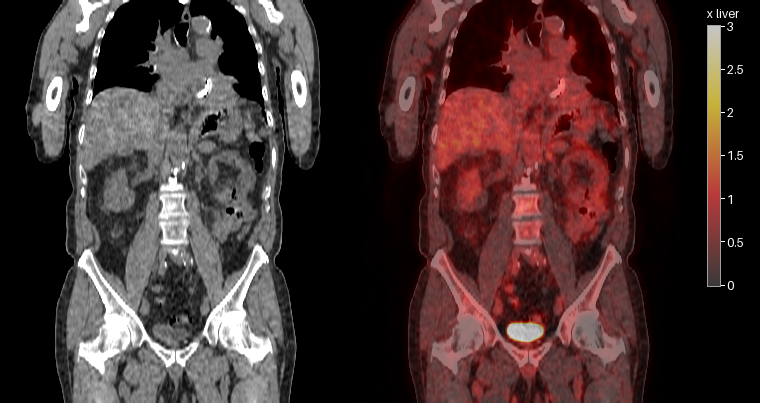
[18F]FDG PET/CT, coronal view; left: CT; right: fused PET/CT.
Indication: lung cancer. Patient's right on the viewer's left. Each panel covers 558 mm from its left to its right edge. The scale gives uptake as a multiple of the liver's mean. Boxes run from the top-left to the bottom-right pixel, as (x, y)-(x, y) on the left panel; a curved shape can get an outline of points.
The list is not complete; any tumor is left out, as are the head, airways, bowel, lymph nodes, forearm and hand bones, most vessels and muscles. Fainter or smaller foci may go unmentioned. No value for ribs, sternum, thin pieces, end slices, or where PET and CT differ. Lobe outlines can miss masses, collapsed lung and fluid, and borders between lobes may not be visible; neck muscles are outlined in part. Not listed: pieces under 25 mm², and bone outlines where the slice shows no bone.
The plane lies in the middle of the trunk.
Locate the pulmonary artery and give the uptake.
At (158, 50)-(187, 61) and (197, 41)-(212, 55); mean uptake 0.7 times the liver's.
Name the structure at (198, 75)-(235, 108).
Myocardium, mean uptake 0.8 times the liver's.
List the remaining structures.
Right iliac vein: (158, 247)-(165, 261)
Right lower lobe: (94, 78)-(152, 90)
Left scapula: (258, 0)-(282, 24); mean uptake 0.5 times the liver's
Left iliopsoas: outline (189, 197) (195, 197) (198, 206) (198, 218) (214, 244) (222, 283) (225, 283) (229, 275) (233, 275) (234, 272) (241, 269) (245, 265) (246, 259) (248, 259) (248, 265) (242, 277) (239, 278) (237, 283) (231, 287) (231, 290) (217, 305) (211, 305) (207, 287) (196, 265) (191, 233) (191, 212) (188, 208) and (235, 359)-(248, 377); mean uptake 0.3 times the liver's
Right middle lobe: (95, 56)-(157, 80); mean uptake 0.3 times the liver's
Pancreas: (197, 141)-(215, 152); mean uptake 0.8 times the liver's
Left humerus: (292, 72)-(305, 105); mean uptake 0.3 times the liver's
Right scapula: outline (78, 0) (87, 0) (88, 3) (109, 0) (109, 2) (98, 5) (97, 8) (90, 12) (87, 30) (76, 30) (76, 25) (82, 22) (84, 18); mean uptake 0.4 times the liver's
Stomach: (194, 106)-(242, 143); mean uptake 0.8 times the liver's
Left external iliac vein: (200, 303)-(208, 315)
Right gluteus minimus: (87, 278)-(101, 330); mean uptake 0.4 times the liver's
Right ilium, acetabulum and superior pubic ramus: outline (84, 250) (90, 250) (99, 274) (102, 275) (121, 302) (128, 306) (129, 309) (132, 309) (138, 321) (141, 322) (149, 340) (153, 344) (163, 347) (164, 350) (171, 350) (173, 353) (171, 365) (166, 365) (164, 359) (152, 349) (146, 340) (141, 346) (133, 346) (131, 334) (127, 330) (124, 330) (123, 327) (118, 327) (117, 324) (106, 324) (106, 306) (100, 296) (98, 287) (88, 272) (78, 265); mean uptake 0.7 times the liver's
Right external iliac artery: (143, 297)-(149, 305)
Left gluteus minimus: (246, 275)-(264, 330); mean uptake 0.3 times the liver's
Left ribs: (235, 6)-(245, 15) and (249, 25)-(255, 33) and (256, 44)-(261, 52) and (258, 62)-(263, 74) and (262, 87)-(267, 99) and (267, 112)-(272, 127) and (272, 150)-(275, 165) and (266, 187)-(270, 196)
Vertebrae (parts of four levels): (180, 0)-(185, 2) and (161, 178)-(179, 190) and (160, 194)-(186, 215) and (160, 222)-(187, 243); mean uptake 1.0 times the liver's
Left pubic bone: (176, 344)-(197, 365); mean uptake 0.8 times the liver's
Left external iliac artery: (203, 297)-(207, 302)
Right iliopsoas: outline (149, 200) (154, 200) (156, 206) (155, 224) (157, 233) (154, 258) (137, 305) (135, 308) (128, 308) (119, 294) (115, 293) (113, 287) (107, 283) (100, 269) (108, 272) (109, 275) (114, 275) (115, 278) (119, 278) (124, 283) (128, 253) (133, 246) (135, 237) (138, 236) (144, 224) and (105, 362)-(115, 377); mean uptake 0.4 times the liver's
Inferior vena cava: (147, 97)-(173, 168); mean uptake 0.9 times the liver's
Spleen: (260, 131)-(263, 133)
Left upper lobe: outline (192, 0) (225, 0) (229, 6) (233, 6) (242, 16) (256, 50) (256, 71) (259, 75) (259, 80) (256, 81) (256, 90) (263, 105) (260, 105) (256, 99) (240, 96) (238, 84) (239, 90) (243, 91) (243, 81) (239, 77) (229, 74) (232, 66) (231, 59) (226, 55) (228, 49) (227, 37) (219, 30) (218, 21) (215, 25) (215, 33) (212, 33) (213, 25) (208, 15) (202, 15) (201, 11) (196, 11) (195, 15) (192, 15) (190, 11) and (219, 62)-(223, 68); mean uptake 0.3 times the liver's
Right femur: (78, 322)-(130, 374) and (96, 400)-(100, 402); mean uptake 0.3 times the liver's
Right upper lobe: (99, 0)-(182, 61); mean uptake 0.2 times the liver's
Left gluteus medius: (259, 266)-(278, 327); mean uptake 0.3 times the liver's
Left iliac vein: (171, 253)-(182, 265)
Right ribs: (123, 0)-(128, 2) and (106, 12)-(113, 21) and (98, 31)-(103, 40) and (93, 47)-(99, 55) and (90, 69)-(95, 77) and (87, 91)-(91, 105) and (79, 125)-(83, 143) and (80, 166)-(86, 180)
Left ilium and acetabulum: outline (254, 247) (261, 247) (267, 256) (267, 261) (262, 261) (259, 268) (250, 278) (242, 300) (242, 308) (245, 312) (244, 318) (231, 318) (220, 330) (218, 327) (216, 343) (208, 343) (206, 337) (202, 336) (202, 334) (210, 312) (220, 305) (222, 300) (233, 290) (235, 284) (243, 277) (248, 268); mean uptake 0.6 times the liver's
Left ventricle: (201, 81)-(223, 99); mean uptake 1.0 times the liver's
Urinary bladder: (153, 325)-(188, 343); peak above 3 times the liver's mean, the top of the scale
Right gluteus medius: (66, 272)-(87, 340); mean uptake 0.4 times the liver's
Left adrenal gland: (192, 150)-(200, 161)
Left femur: (219, 319)-(271, 365); mean uptake 0.2 times the liver's
Aorta: (169, 125)-(187, 168) and (192, 16)-(208, 33); mean uptake 0.9 times the liver's
Right iliac artery: (158, 262)-(165, 274)
Left atrium: (165, 62)-(212, 96); mean uptake 0.8 times the liver's
Left iliac artery: (182, 253)-(192, 268)
Right atrium: (158, 81)-(178, 102); mean uptake 1.0 times the liver's
Liver: (83, 87)-(154, 168) and (164, 125)-(168, 140); mean uptake on this slice 1.0 times the whole liver's mean
Right humerus: (46, 78)-(61, 111); mean uptake 0.2 times the liver's
Right kidney: (105, 169)-(134, 211)
Right external iliac vein: (141, 303)-(148, 315)